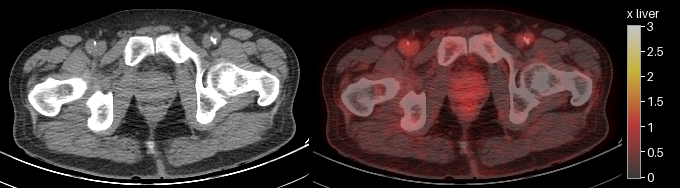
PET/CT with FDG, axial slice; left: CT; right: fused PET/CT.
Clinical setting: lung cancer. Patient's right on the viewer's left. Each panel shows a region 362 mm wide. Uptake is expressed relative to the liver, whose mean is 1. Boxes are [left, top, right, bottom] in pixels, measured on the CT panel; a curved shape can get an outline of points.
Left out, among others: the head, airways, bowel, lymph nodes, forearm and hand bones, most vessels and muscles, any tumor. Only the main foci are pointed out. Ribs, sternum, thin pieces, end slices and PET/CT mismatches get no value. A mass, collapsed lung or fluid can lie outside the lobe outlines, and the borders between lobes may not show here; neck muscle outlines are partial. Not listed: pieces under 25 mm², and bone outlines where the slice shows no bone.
Pelvic level.
[{"structure": "left femoral artery", "location": "[211, 32, 219, 42]"}, {"structure": "right femoral artery", "location": "[86, 40, 95, 50]"}, {"structure": "left femoral vein", "location": "[201, 35, 211, 47]"}, {"structure": "right femoral vein", "location": "[96, 41, 105, 52]"}, {"structure": "left gluteus maximus", "location": "[169, 112, 271, 164]", "uptake": "mean uptake 0.3 times the liver's"}, {"structure": "right gluteus maximus", "location": "[37, 122, 137, 162]", "uptake": "mean uptake 0.3 times the liver's"}, {"structure": "left iliopsoas", "location": "[217, 38, 245, 62]", "uptake": "mean uptake 0.3 times the liver's"}, {"structure": "right iliopsoas", "location": "[63, 49, 88, 71]", "uptake": "mean uptake 0.3 times the liver's"}, {"structure": "left acetabulum, ischium and pubic bone", "location": "outline 167,35 177,35 201,63 203,86 209,86 224,98 225,103 208,122 201,123 196,118 197,68 194,59 189,57 177,62 156,51 157,39", "uptake": "mean uptake 0.3 times the liver's"}, {"structure": "right ischium", "location": "[88, 93, 112, 131]", "uptake": "mean uptake 0.5 times the liver's"}, {"structure": "right pubic bone", "location": "[124, 37, 152, 65]", "uptake": "mean uptake 0.6 times the liver's"}, {"structure": "left femur", "location": "[207, 62, 278, 105]", "uptake": "mean uptake 0.2 times the liver's"}, {"structure": "right femur", "location": "[29, 77, 86, 115]", "uptake": "mean uptake 0.3 times the liver's"}]